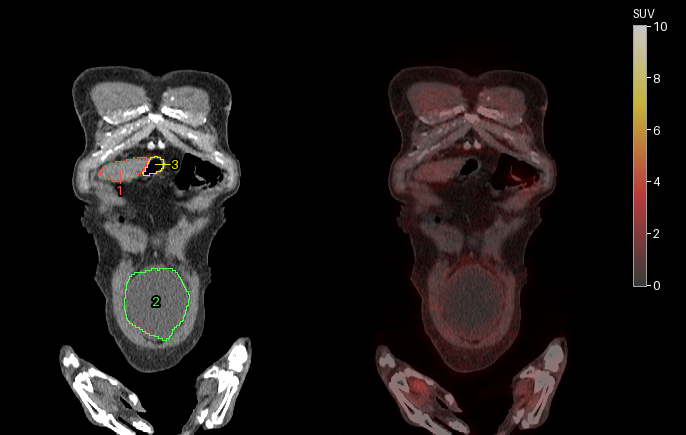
18F-FDG PET/CT, coronal reformat; CT on the left, PET fused with CT on the right.
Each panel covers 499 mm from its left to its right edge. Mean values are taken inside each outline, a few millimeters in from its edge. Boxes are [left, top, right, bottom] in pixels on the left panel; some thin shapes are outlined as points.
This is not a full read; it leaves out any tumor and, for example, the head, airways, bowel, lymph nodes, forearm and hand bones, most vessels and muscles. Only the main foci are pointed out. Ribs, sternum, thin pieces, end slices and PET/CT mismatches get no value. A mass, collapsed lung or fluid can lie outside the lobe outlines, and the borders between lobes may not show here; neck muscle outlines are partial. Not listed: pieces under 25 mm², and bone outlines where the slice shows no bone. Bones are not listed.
The plane lies in the front part of the trunk.
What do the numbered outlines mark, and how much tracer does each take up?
1: liver
2: urinary bladder, peak SUV 1.3 in this picture
3: stomach, SUVmean 0.1